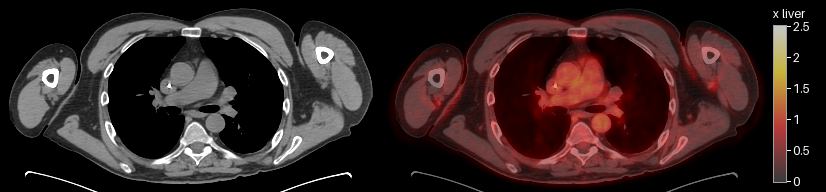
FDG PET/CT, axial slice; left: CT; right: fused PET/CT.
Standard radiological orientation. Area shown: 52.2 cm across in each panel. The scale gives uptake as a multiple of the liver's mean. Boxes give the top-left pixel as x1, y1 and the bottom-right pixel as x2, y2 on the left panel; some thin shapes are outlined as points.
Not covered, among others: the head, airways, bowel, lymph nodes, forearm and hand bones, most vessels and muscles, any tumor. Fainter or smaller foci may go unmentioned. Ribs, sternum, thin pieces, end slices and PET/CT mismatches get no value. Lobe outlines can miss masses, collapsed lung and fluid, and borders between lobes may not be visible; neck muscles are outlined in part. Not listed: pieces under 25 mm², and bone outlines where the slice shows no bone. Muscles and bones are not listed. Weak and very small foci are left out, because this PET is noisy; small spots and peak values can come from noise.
The slice passes through the chest.
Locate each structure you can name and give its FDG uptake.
[{"structure": "left lower lobe", "location": "x1=219 y1=115 x2=276 y2=152", "uptake": "mean uptake 0.3 times the liver's"}, {"structure": "right lower lobe", "location": "x1=122 y1=116 x2=183 y2=158", "uptake": "mean uptake 0.3 times the liver's"}, {"structure": "left upper lobe", "location": "x1=201 y1=38 x2=282 y2=126", "uptake": "mean uptake 0.2 times the liver's"}, {"structure": "right upper lobe", "location": "x1=108 y1=38 x2=184 y2=138", "uptake": "mean uptake 0.2 times the liver's"}, {"structure": "aorta", "location": "x1=170 y1=63 x2=193 y2=85 and x1=205 y1=114 x2=224 y2=132", "uptake": "mean uptake 1.0 times the liver's"}, {"structure": "pulmonary artery", "location": "x1=163 y1=59 x2=215 y2=104 and x1=218 y1=103 x2=236 y2=116", "uptake": "mean uptake 1.0 times the liver's"}]